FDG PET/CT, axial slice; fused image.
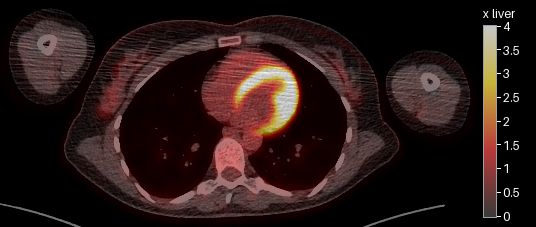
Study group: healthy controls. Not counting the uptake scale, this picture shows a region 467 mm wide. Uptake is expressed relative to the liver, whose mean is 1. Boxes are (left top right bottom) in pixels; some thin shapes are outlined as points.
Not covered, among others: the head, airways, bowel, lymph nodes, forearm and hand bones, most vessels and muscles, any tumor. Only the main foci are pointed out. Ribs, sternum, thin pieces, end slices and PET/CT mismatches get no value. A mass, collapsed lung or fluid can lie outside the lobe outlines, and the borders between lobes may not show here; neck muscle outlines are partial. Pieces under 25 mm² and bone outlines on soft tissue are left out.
Thoracic level.
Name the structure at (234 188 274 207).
Left deep back muscles, mean uptake 0.3 times the liver's.
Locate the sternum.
At (218 36 240 46).
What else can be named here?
Right middle lobe: (122 48 227 119); mean uptake 0.2 times the liver's
Right ribs: (135 71 157 91) and (115 117 120 128) and (115 138 119 151) and (121 161 128 176) and (174 183 204 202) and (137 184 154 202)
Right deep back muscles: (195 189 225 207); mean uptake 0.3 times the liver's
Left humerus: (420 73 439 91); mean uptake 0.2 times the liver's
Left lower lobe: (250 122 346 190); mean uptake 0.3 times the liver's
Left ventricle: (241 75 291 120); mean uptake 1.9 times the liver's
Left atrium: (234 101 263 125); mean uptake 0.8 times the liver's
Vertebrae (parts of two levels): (203 138 259 193) and (226 194 231 202); mean uptake 1.0 times the liver's
Myocardium: outline 278,67 285,67 293,74 299,99 296,110 285,122 266,126 264,121 279,117 289,106 292,97 289,78 277,74 247,88 240,99 240,89 255,75; peak above 4 times the liver's mean, the top of the scale
Right atrium: (200 77 237 119); mean uptake 0.8 times the liver's
Right ventricle: (220 51 282 93); mean uptake 1.0 times the liver's
Aorta: (242 131 263 151); mean uptake 1.0 times the liver's
Left upper lobe: outline 262,43 287,48 320,70 340,97 346,111 346,122 287,125 298,110 301,99 298,79 290,66 280,56 264,49; mean uptake 0.2 times the liver's
Right humerus: (37 34 56 55); mean uptake 0.2 times the liver's
Left ribs: (298 54 323 73) and (341 97 350 111) and (346 127 351 142) and (335 154 343 170) and (255 178 289 194) and (307 180 325 196)
Right lower lobe: (119 114 220 198); mean uptake 0.2 times the liver's